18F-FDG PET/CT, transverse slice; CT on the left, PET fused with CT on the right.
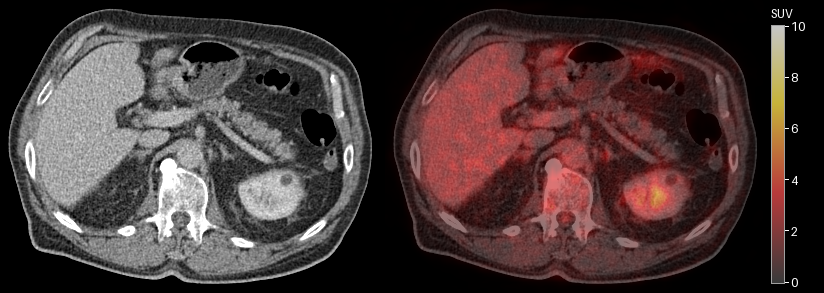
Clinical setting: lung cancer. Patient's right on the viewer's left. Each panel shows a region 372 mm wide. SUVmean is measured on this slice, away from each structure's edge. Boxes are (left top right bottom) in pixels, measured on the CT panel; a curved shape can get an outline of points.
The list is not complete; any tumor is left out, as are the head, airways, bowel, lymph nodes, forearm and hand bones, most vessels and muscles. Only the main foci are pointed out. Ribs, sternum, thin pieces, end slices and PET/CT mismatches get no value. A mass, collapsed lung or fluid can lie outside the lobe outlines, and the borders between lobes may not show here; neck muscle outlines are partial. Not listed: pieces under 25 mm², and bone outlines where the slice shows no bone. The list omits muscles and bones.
Abdominal level.
The left adrenal gland is at (219 144 233 159). Right adrenal gland at (130 149 152 160). The left kidney is at (237 169 304 219), SUVmean 3.4. The liver is at (36 43 144 205) and (154 49 173 63), SUVmean 2.5. Pancreas, outline 213,97 235,101 241,112 249,112 256,120 266,123 268,129 278,130 280,139 290,143 293,156 284,159 274,154 260,140 242,133 226,113 221,116 216,111 191,108 193,103, SUVmean 1.3. Stomach, (154 41 244 99), SUVmean 1.0. Aorta (177 141 203 166): SUVmean 2.4. Inferior vena cava, (139 129 169 146), SUVmean 1.5. Portal and splenic vein (147 107 196 126) and outline 213,117 223,121 239,137 261,150 270,158 269,162 257,159 233,142 217,126: SUVmean 2.0.
Increased uptake in or close to the left kidney lies at (252 194 258 205) and (265 185 281 208); brightest of these: peak SUV 6.1 in this picture.